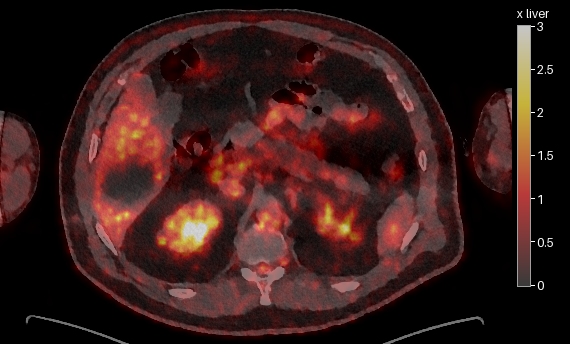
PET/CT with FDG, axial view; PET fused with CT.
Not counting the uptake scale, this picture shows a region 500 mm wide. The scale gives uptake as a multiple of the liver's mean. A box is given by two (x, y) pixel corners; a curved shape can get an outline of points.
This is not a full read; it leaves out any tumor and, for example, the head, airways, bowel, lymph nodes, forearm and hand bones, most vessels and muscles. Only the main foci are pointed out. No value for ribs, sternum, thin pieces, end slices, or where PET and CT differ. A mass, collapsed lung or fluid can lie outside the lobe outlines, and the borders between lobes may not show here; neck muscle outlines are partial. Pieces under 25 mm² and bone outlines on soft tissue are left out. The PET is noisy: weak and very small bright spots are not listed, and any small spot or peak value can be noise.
Abdomen.
Structures:
Left adrenal gland: (284, 187)-(300, 206)
Left kidney: (318, 207)-(352, 238)
Right kidney: (158, 199)-(220, 252); mean uptake 2.1 times the liver's
Liver: (96, 75)-(191, 244); mean uptake on this slice 0.8 times the whole liver's mean
Pancreas: outline (281, 138) (332, 164) (357, 171) (366, 182) (366, 189) (345, 189) (331, 178) (322, 178) (295, 167) (288, 169) (268, 158) (255, 161) (248, 167) (233, 166) (235, 153) (241, 148) (249, 148) (262, 139) (277, 141); mean uptake 0.6 times the liver's
Spleen: (379, 194)-(413, 255); mean uptake 0.8 times the liver's
Stomach: (229, 121)-(261, 144); mean uptake 0.3 times the liver's
Aorta: (258, 199)-(281, 224); mean uptake 1.1 times the liver's
Inferior vena cava: (218, 179)-(244, 196); mean uptake 1.1 times the liver's
Portal and splenic vein: (288, 168)-(306, 180) and (232, 167)-(251, 175)
Left deep back muscles: (271, 279)-(336, 307); mean uptake 0.3 times the liver's
Right deep back muscles: (194, 282)-(257, 313); mean uptake 0.3 times the liver's
Vertebrae (parts of two levels): (252, 227)-(263, 233) and (272, 267)-(284, 273) and (242, 268)-(254, 275) and outline (278, 273) (283, 273) (283, 275) (275, 279) (266, 291) (269, 304) (261, 304) (262, 293) (258, 285) (242, 276) (248, 274) (258, 279) (266, 279)
Right ribs: (89, 134)-(97, 161) and (95, 225)-(116, 255) and (169, 289)-(196, 298)
Left ribs: (397, 89)-(413, 111) and (418, 151)-(425, 170) and (401, 223)-(417, 250) and (331, 282)-(357, 291)
Increased uptake in or close to the left kidney lies at (326, 208)-(329, 221) and (341, 223)-(349, 232); highest among them: peak uptake 2.6 times the liver's mean. Increased uptake in or close to the right kidney lies at (181, 218)-(216, 245); peak above 3 times the liver's mean, the top of the scale.